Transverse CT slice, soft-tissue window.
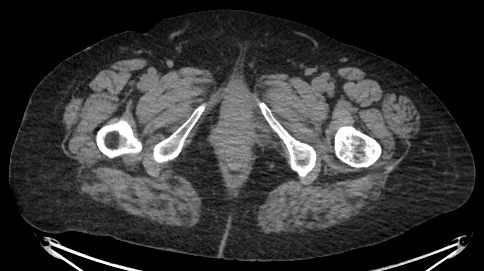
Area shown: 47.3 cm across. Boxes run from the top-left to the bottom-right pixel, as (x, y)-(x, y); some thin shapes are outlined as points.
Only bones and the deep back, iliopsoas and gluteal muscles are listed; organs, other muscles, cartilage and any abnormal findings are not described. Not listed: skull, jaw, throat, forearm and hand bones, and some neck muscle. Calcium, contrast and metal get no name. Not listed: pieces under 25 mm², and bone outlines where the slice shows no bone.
The slice passes through the pelvis.
[{"structure": "left inferior pubic (ischiopubic) ramus and ischium", "location": "outline (258, 103) (265, 105) (292, 138) (313, 149) (314, 164) (305, 175) (292, 169) (287, 147) (270, 127)"}, {"structure": "right inferior pubic (ischiopubic) ramus and ischium", "location": "outline (203, 104) (203, 111) (184, 138) (177, 155) (158, 162) (154, 157) (155, 146) (174, 133)"}, {"structure": "left femur", "location": "(335, 126)-(381, 167)"}, {"structure": "right femur", "location": "(96, 121)-(141, 157)"}, {"structure": "left gluteus maximus", "location": "(261, 176)-(381, 232)"}, {"structure": "right gluteus maximus", "location": "(85, 168)-(198, 223)"}, {"structure": "left iliopsoas", "location": "(335, 104)-(352, 126)"}]